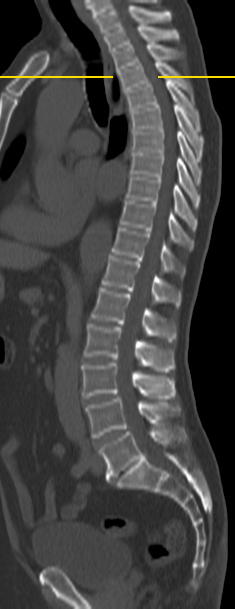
The yellow line on this side view shows where the following axial slice lies.
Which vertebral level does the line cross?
Level: T4.
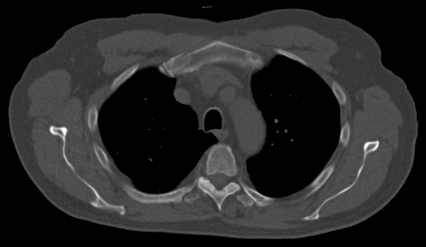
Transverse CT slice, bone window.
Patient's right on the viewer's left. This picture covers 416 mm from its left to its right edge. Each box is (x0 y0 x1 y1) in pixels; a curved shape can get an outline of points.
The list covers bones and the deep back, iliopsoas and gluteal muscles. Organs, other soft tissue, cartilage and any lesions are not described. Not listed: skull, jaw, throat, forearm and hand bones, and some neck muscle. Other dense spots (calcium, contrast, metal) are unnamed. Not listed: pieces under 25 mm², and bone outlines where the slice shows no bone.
T4 at (205 146 236 175) and outline 201,180 210,183 216,190 223,190 225,187 240,189 225,196 219,209 213,197 198,186. The part of T5 is at (238 194 252 206) and (185 194 198 199) and (227 182 238 187). The left rib 2 is at (279 51 304 63). Left rib 3 at (333 82 344 104). Left rib 4 at (340 123 348 144). Left rib 5 at (241 182 271 205) and (307 166 332 194). The right rib 1 is at (159 62 173 75). Right rib 2: (111 65 135 89). Right rib 3 at (88 108 96 130). Right rib 4: (94 145 112 173). The right rib 5 is at outline 195,181 178,201 142,201 132,197 125,188 129,187 149,195 161,195 187,187. Sternum: (184 41 250 70). The left scapula is at outline 374,140 378,141 378,146 366,155 355,183 325,202 320,208 320,217 305,219 304,217 310,215 327,198 354,181 363,159 363,145. Right scapula at outline 51,125 66,127 67,159 74,168 80,169 82,178 107,202 123,205 123,213 90,202 92,191 64,159 62,140 50,132. Left paraspinal muscles at (224 199 253 218). The right paraspinal muscles are at (181 197 212 216).